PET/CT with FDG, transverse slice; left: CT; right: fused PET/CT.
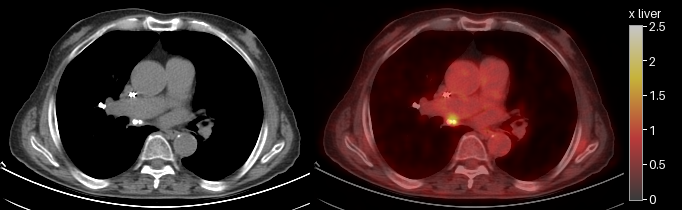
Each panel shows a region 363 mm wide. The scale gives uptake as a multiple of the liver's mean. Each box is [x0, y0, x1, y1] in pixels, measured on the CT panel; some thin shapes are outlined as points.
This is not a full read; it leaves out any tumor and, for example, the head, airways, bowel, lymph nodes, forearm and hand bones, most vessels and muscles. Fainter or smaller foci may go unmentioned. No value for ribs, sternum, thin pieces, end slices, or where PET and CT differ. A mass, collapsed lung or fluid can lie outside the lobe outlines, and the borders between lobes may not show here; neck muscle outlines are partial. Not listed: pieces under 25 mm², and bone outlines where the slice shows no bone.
The slice passes through the chest.
| Structure | Location | Uptake |
|---|---|---|
| left lower lobe | [183, 134, 252, 180] | mean uptake 0.2 times the liver's |
| right lower lobe | [58, 117, 155, 178] | mean uptake 0.2 times the liver's |
| left upper lobe | [161, 32, 262, 147] | mean uptake 0.2 times the liver's |
| right upper lobe | [56, 32, 157, 120] | mean uptake 0.2 times the liver's |
| aorta | [131, 61, 164, 93] and [174, 133, 196, 156] | mean uptake 0.8 times the liver's |
| pulmonary artery | outline 173,59 185,61 192,67 191,82 182,96 169,101 161,111 147,118 137,118 113,110 115,104 127,99 164,95 167,86 166,64 and [204, 127, 210, 135] | mean uptake 0.8 times the liver's |
| left deep back muscles | [161, 176, 188, 191] | mean uptake 0.4 times the liver's |
| right deep back muscles | [124, 175, 152, 189] | mean uptake 0.4 times the liver's |
| left scapula | [262, 143, 283, 161] | - |
| right scapula | [31, 137, 57, 165] | - |
| sternum | [146, 18, 176, 30] | - |
| vertebrae (parts of two levels) | [143, 135, 171, 160] and [142, 166, 173, 177] and [154, 178, 158, 186] | mean uptake 0.6 times the liver's |
| right ribs | [70, 36, 95, 56] and [49, 103, 59, 146] and [138, 157, 142, 165] and [77, 174, 108, 188] | - |
| left ribs | [221, 35, 253, 68] and outline 263,128 266,128 266,135 261,149 250,167 241,175 and [172, 159, 177, 167] and [200, 180, 221, 189] | - |
There is a focus of increased uptake in the chest, right of the midline, next to the right lower lobe and the pulmonary artery (peak uptake 1.8 times the liver's mean), at [135, 121, 142, 124].